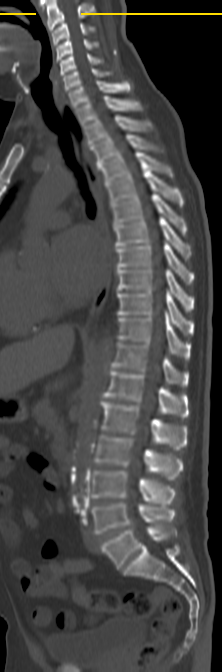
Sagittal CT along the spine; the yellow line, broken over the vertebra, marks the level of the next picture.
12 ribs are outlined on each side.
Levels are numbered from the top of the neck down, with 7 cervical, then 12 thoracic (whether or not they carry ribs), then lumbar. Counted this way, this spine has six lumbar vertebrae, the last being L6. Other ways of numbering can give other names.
Level: C2.
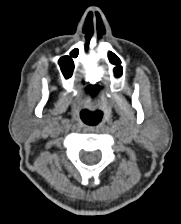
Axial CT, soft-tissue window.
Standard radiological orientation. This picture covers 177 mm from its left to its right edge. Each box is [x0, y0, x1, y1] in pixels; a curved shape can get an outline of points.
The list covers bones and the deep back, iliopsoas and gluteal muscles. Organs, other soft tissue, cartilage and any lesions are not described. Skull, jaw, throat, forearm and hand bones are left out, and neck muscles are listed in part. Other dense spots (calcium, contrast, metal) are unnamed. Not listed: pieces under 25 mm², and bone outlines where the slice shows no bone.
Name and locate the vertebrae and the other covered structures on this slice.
On this slice:
- C2 vertebra: [64, 134, 112, 184]